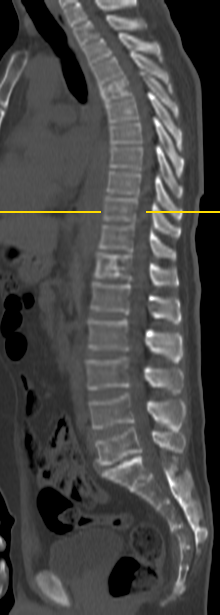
Sagittal CT along the spine; the yellow line, broken over the vertebra, marks the level of the next picture.
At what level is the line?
The line crosses the T10 vertebral body.
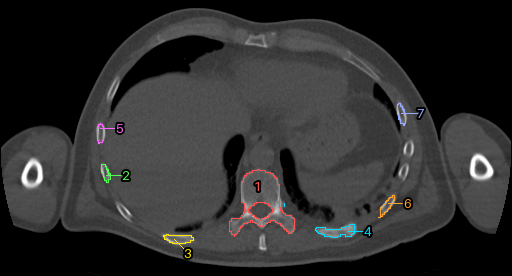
CT, axial slice, bone window.
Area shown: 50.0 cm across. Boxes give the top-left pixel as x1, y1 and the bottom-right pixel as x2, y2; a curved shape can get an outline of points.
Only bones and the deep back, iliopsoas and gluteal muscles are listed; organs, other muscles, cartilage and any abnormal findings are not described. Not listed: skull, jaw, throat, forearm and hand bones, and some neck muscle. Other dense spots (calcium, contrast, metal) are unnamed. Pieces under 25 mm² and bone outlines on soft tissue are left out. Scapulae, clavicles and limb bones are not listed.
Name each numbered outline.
1: T10 vertebra
2: right 8th rib
3: right 10th rib
4: left 10th rib
5: right 7th rib
6: left 9th rib
7: left 6th rib
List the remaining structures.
Part of T9: x1=260 y1=234 x2=265 y2=249
Left 5th rib: x1=343 y1=52 x2=379 y2=80
Left 7th rib: x1=403 y1=141 x2=413 y2=157
Left 8th rib: x1=398 y1=164 x2=408 y2=180
Right 5th rib: x1=157 y1=35 x2=163 y2=43
Right 6th rib: x1=107 y1=78 x2=119 y2=100
Right 9th rib: x1=117 y1=203 x2=131 y2=222
Sternum: x1=244 y1=35 x2=269 y2=46
Left deep back muscles: x1=268 y1=227 x2=316 y2=251
Right deep back muscles: x1=208 y1=226 x2=257 y2=248